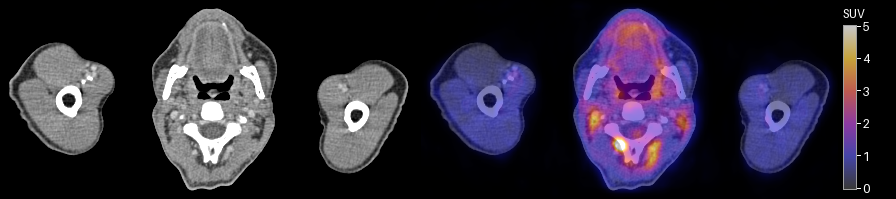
PET/CT with FDG, axial slice; left: CT; right: fused PET/CT.
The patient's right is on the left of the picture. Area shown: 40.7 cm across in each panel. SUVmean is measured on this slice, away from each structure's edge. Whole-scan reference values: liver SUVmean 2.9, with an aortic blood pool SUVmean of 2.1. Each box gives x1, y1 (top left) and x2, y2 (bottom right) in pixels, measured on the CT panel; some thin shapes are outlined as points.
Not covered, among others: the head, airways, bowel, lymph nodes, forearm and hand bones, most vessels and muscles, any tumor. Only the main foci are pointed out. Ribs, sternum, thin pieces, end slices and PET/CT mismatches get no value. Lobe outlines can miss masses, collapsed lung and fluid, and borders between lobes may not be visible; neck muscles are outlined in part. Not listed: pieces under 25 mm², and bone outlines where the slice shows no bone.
Level of the upper cervical spine.
Structures:
- Left humerus: x1=344 y1=101 x2=368 y2=131; SUVmean 0.7
- Right humerus: x1=56 y1=85 x2=81 y2=117; SUVmean 0.6
- Cervical vertebrae (parts of two levels): x1=201 y1=102 x2=223 y2=120 and x1=237 y1=116 x2=246 y2=121 and outline 230,124 238,125 240,132 221,147 216,161 205,161 201,145 188,132 196,127 199,135 212,141 224,135 and x1=184 y1=124 x2=195 y2=132; SUVmean 1.8 outside the focus
Focal uptake at the edge of the spine, at x1=193 y1=139 x2=204 y2=151: peak above SUV 5, the top of the scale. There is a focus of increased uptake at the level of the upper neck, right of the midline, beside the spine (peak SUV 4.3 in this picture), at x1=171 y1=117 x2=175 y2=124. At the edge of a vertebra, degenerative change or muscle can take up FDG; infection, inflammation or a tumor can look the same.